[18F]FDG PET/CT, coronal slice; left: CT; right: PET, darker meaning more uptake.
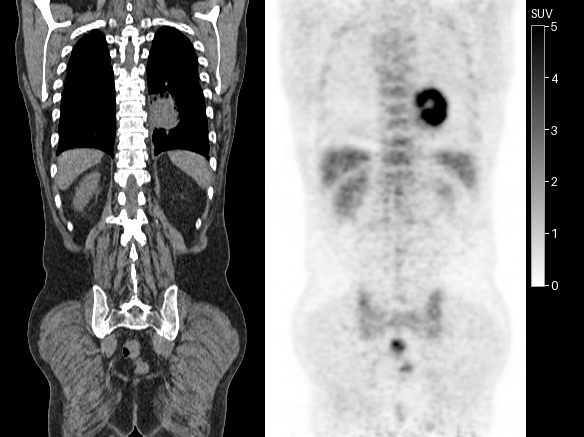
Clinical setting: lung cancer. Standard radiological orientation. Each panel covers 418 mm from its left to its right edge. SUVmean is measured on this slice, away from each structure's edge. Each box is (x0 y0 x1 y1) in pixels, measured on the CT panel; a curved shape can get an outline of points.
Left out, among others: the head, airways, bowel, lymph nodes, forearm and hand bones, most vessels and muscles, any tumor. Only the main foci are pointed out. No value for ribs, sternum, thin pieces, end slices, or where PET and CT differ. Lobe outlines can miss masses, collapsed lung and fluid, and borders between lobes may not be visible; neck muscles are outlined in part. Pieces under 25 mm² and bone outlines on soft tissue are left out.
The plane lies in the back part of the trunk.
Right kidney at (74 173 99 207). Liver (56 148 102 188): SUVmean about 2.6. Left lower lobe, (146 53 207 157), SUVmean about 0.8. The right lower lobe is at (57 66 114 157), SUVmean about 0.7. Left upper lobe (151 26 196 63): SUVmean about 0.8. Right upper lobe, (67 30 108 68), SUVmean about 0.8. Spleen (169 150 209 187): SUVmean about 2.4. Left deep back muscles, (138 221 173 303) and (132 0 152 25), SUVmean about 0.7. Right deep back muscles (94 233 130 303) and (106 0 126 31): SUVmean about 0.7. Left gluteus maximus, (156 302 237 436), SUVmean about 0.6. Right gluteus maximus (40 300 116 436): SUVmean about 0.6. Left gluteus medius: (179 291 190 312). Right gluteus medius at (83 291 91 314). The left ilium is at (160 285 177 338), SUVmean about 2.0. The right ilium is at (92 285 108 337), SUVmean about 1.9. Sacrum, (105 294 163 335), SUVmean about 1.6. Left scapula outline 213,6 218,6 217,18 215,19 218,38 218,93 215,89 218,85 216,78 218,45 215,30 212,23 196,16 197,13 204,15: SUVmean about 0.8. Right scapula, outline 34,0 49,0 49,10 53,20 56,23 65,23 66,21 70,23 53,29 46,41 44,56 46,97 44,100 42,98 43,54 48,24 45,22, SUVmean about 0.7. Vertebrae (parts of 17 levels) (127 4 131 10) and (125 15 131 23) and (109 19 114 27) and (142 19 149 27) and (122 26 137 37) and (114 36 126 48) and (132 36 144 46) and (134 47 138 63) and (119 49 124 61) and (118 68 140 83) and (118 84 141 100) and (118 101 143 115) and (118 118 143 132) and (118 133 144 147) and (117 150 144 168) and (118 169 143 185) and (118 191 124 203) and (138 191 144 203) and (106 210 146 241) and (120 234 124 245) and (142 234 145 243) and (130 244 136 260) and (131 264 135 278) and (133 279 136 292): SUVmean about 2.1. Right ribs at outline 97,21 102,21 104,23 99,27 86,29 82,33 79,33 75,37 71,38 72,34 81,26 96,23 and (106 36 113 42) and (62 47 71 55) and (110 49 115 57) and (58 64 65 74) and (113 64 118 74) and (54 81 61 89) and (115 81 118 91) and (53 94 60 102) and (52 109 59 121) and (51 133 57 145) and (51 163 55 175) and (114 174 116 181) and (55 195 59 205) and (68 221 71 230). The left ribs are at outline 155,19 163,19 168,23 185,24 190,28 192,35 183,29 178,29 174,25 153,23 and (145 32 152 40) and (193 41 203 52) and (141 49 148 57) and (198 58 206 67) and (139 64 143 74) and (200 73 207 82) and (140 79 143 91) and (204 90 210 98) and (142 96 143 104) and (205 107 211 117) and (208 131 214 142) and (145 152 146 158) and (210 158 215 170) and (145 173 149 181) and (208 186 211 198) and (195 218 199 226).
Increased uptake in the chest, left of the midline, next to the left lower lobe covers (150 88 181 125) (peak over SUV 5, where the scale ends).
Further areas of uptake in the abdomen or pelvis: (128 341 133 346); peak SUV 4.9 in this picture.